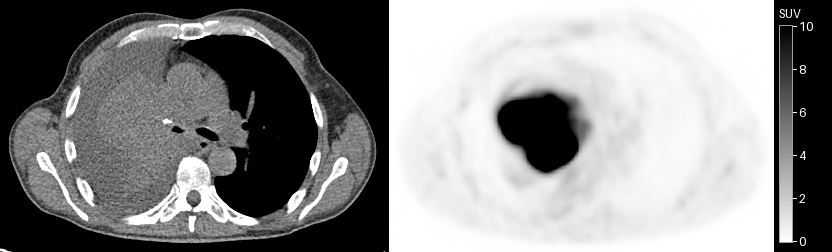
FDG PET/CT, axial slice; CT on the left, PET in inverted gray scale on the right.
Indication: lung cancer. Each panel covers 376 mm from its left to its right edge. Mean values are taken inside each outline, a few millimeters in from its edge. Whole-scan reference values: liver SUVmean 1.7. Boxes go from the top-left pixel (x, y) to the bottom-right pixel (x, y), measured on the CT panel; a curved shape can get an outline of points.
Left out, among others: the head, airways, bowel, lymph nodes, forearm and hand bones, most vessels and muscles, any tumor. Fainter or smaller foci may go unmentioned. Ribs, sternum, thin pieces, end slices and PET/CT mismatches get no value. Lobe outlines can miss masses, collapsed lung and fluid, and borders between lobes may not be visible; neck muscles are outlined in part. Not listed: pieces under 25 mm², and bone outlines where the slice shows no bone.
Thoracic level.
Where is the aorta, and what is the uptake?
At (207, 146) to (236, 175) and (193, 65) to (200, 93); SUVmean 1.3, below the liver.
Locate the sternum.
At (175, 24) to (209, 39).
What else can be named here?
Vertebrae (parts of two levels): outline (186, 157) (205, 163) (210, 173) (206, 196) (222, 211) (225, 221) (218, 221) (208, 210) (194, 210) (201, 201) (201, 194) (196, 189) (185, 194) (190, 209) (178, 210) (171, 218) (161, 221) (161, 214) (180, 198) (177, 173) (181, 160) and (189, 216) to (194, 230)
Pulmonary artery: (178, 73) to (243, 144); SUVmean 1.3, below the liver
Right ribs: (120, 33) to (136, 44) and (66, 88) to (79, 116) and (66, 142) to (74, 161) and (78, 179) to (93, 205) and outline (173, 186) (177, 189) (177, 196) (156, 221) (128, 222) (128, 218) (157, 206) (167, 197)
Left ribs: (246, 28) to (273, 47) and (311, 96) to (322, 125) and (311, 153) to (319, 175) and outline (212, 185) (225, 204) (256, 222) (241, 224) (229, 219) (211, 198) (209, 190) and (288, 191) to (303, 212)
Left lower lobe: (215, 148) to (307, 216); SUVmean 0.4, well below the liver
Left deep back muscles: (197, 214) to (231, 233); SUVmean 1.0
Right deep back muscles: (158, 214) to (186, 232); SUVmean 1.0
Right scapula: outline (41, 152) (48, 156) (69, 198) (87, 216) (87, 219) (82, 218) (68, 202) (57, 179) (40, 167) (37, 155); SUVmean 1.1
Left upper lobe: (183, 36) to (316, 168); SUVmean 0.3, well below the liver
Left scapula: outline (341, 157) (347, 160) (344, 172) (326, 186) (318, 201) (301, 218) (301, 212) (318, 196) (335, 162); SUVmean 1.6
An area of increased uptake lies in the chest, right of the midline, next to the pulmonary artery, covering (104, 87) to (204, 176); peak above SUV 10, the top of the scale.